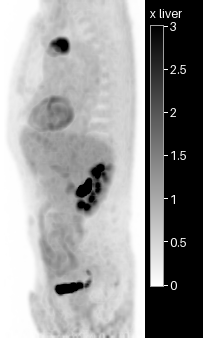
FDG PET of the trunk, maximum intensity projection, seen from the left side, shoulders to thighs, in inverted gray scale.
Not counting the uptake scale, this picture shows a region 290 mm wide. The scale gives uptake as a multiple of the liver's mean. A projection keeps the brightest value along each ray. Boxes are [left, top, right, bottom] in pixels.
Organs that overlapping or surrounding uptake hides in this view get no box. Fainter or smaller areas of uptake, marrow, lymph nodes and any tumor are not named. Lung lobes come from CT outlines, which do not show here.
Organs that stand out:
Heart: [26, 82, 82, 133]; peak uptake 1.9 times the liver's mean
Liver: [20, 124, 115, 215]; projected value about 1.1 x the liver's mean
Urinary bladder: [51, 279, 86, 300]; peak over 3 x liver, where the scale ends
Kidney region: [70, 159, 113, 218]; peak over 3 x liver, where the scale ends
A focus of increased uptake lies at the level of the chest, at [49, 38, 69, 55]; peak over 3 x liver, where the scale ends.